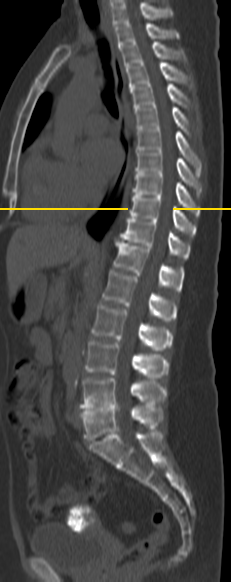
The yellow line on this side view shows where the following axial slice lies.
Level: T10.
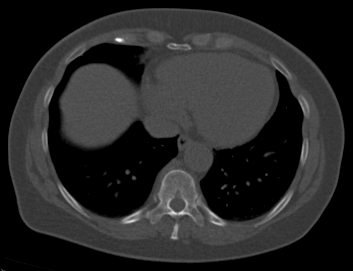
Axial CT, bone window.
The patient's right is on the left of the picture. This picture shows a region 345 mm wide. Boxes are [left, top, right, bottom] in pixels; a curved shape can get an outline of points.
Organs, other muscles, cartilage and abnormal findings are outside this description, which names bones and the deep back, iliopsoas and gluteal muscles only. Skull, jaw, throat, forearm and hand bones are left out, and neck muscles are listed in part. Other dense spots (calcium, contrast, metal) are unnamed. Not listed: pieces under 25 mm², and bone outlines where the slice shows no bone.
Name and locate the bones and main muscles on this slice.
[{"structure": "part of T9", "location": "[172, 223, 177, 238]"}, {"structure": "T10 vertebra", "location": "[148, 170, 204, 226]"}, {"structure": "left 6th rib", "location": "[272, 59, 291, 79]"}, {"structure": "left 7th rib", "location": "[299, 96, 308, 118]"}, {"structure": "left 8th rib", "location": "[300, 139, 307, 165]"}, {"structure": "left 9th rib", "location": "[254, 193, 291, 227]"}, {"structure": "left 10th rib", "location": "[196, 197, 226, 225]"}, {"structure": "right 6th rib", "location": "[65, 46, 84, 62]"}, {"structure": "right 7th rib", "location": "[45, 86, 53, 105]"}, {"structure": "right 8th rib", "location": "[41, 131, 47, 152]"}, {"structure": "right 9th rib", "location": "[58, 185, 88, 216]"}, {"structure": "right 10th rib", "location": "[122, 210, 148, 223]"}, {"structure": "left deep back muscles", "location": "[180, 219, 230, 242]"}, {"structure": "right deep back muscles", "location": "[125, 219, 171, 236]"}]